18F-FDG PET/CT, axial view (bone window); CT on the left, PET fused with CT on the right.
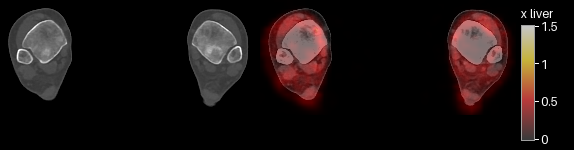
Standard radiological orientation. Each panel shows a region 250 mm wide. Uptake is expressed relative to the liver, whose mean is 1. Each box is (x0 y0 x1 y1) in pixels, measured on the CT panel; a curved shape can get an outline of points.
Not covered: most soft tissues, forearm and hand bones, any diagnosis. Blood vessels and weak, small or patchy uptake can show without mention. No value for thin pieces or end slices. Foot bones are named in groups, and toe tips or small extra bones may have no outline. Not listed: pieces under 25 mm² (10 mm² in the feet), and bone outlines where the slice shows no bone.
Ankle or foot level.
Structures:
- Left fibula: (227 45 241 63)
- Right fibula: (16 47 32 64)
- Left tibia: (193 21 237 63); mean uptake 0.1 times the liver's
- Right tibia: (23 19 66 63); mean uptake 0.2 times the liver's